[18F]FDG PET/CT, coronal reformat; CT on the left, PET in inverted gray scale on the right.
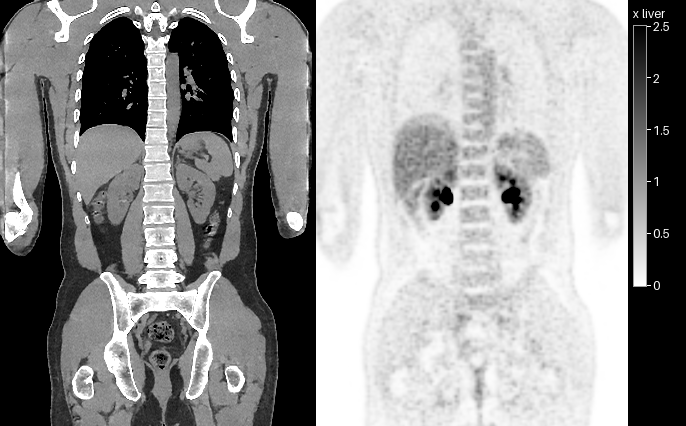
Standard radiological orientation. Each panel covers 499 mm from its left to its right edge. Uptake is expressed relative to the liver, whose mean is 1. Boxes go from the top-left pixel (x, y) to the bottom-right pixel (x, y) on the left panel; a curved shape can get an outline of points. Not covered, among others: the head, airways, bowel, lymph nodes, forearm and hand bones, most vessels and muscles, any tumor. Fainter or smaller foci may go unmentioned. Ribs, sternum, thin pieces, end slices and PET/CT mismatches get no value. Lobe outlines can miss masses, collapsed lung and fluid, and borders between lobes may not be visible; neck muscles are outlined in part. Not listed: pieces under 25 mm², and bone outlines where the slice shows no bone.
The plane lies in the middle of the trunk.
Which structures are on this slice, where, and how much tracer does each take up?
Left adrenal gland at (177, 155) to (179, 161). The right adrenal gland is at (136, 155) to (139, 160). Left kidney (175, 162) to (214, 223): mean uptake 1.3 times the liver's. The right kidney is at (107, 164) to (140, 223), mean uptake 1.5 times the liver's. Liver, (76, 124) to (140, 203), here 1.0 times the whole liver's mean. The left lower lobe is at (175, 71) to (232, 139) and (180, 60) to (186, 81), mean uptake 0.2 times the liver's. The right lower lobe is at (79, 56) to (146, 138), mean uptake 0.3 times the liver's. The left upper lobe is at (168, 16) to (233, 103), mean uptake 0.2 times the liver's. Right upper lobe, (82, 15) to (143, 74), mean uptake 0.2 times the liver's. Pancreas: (208, 172) to (218, 179). Spleen (196, 131) to (232, 175): mean uptake 0.8 times the liver's. The stomach is at (180, 132) to (201, 150). Aorta (166, 52) to (179, 134): mean uptake 0.8 times the liver's. Left deep back muscles, (159, 0) to (177, 14), mean uptake 0.3 times the liver's. The right deep back muscles are at (134, 0) to (151, 15), mean uptake 0.4 times the liver's. Left gluteus maximus outline (247, 314) (254, 317) (260, 336) (260, 343) (262, 344) (262, 373) (257, 381) (257, 399) (249, 425) (218, 425) (216, 424) (218, 412) (238, 404) (249, 393) (254, 381) (247, 370) (247, 355) (243, 349) (243, 335) (240, 325) (240, 321): mean uptake 0.2 times the liver's. Right gluteus maximus (76, 407) to (104, 425) and (63, 342) to (71, 361): mean uptake 0.2 times the liver's. Left gluteus medius (211, 277) to (246, 365): mean uptake 0.2 times the liver's. Right gluteus medius (66, 279) to (109, 369): mean uptake 0.3 times the liver's. Left gluteus minimus at (214, 344) to (220, 350). Right gluteus minimus: outline (108, 326) (111, 327) (111, 334) (107, 336) (107, 341) (103, 347) (103, 350) (101, 352) (101, 354) (99, 357) (98, 361) (97, 361) (96, 363) (90, 364) (89, 362) (93, 359) (94, 358) (94, 356) (96, 355) (97, 351) (99, 348) (99, 346) (102, 342) (107, 338) (107, 336) (108, 335). Left psoas (173, 190) to (192, 260): mean uptake 0.2 times the liver's. The right psoas is at (122, 191) to (142, 271), mean uptake 0.2 times the liver's. The left hip bone is at (185, 270) to (221, 399), mean uptake 0.3 times the liver's. Right ilium, acetabulum and ischium, (99, 271) to (139, 400), mean uptake 0.2 times the liver's. The sacrum is at (127, 290) to (195, 320), mean uptake 0.5 times the liver's. The left femur is at (225, 365) to (244, 393), mean uptake 0.1 times the liver's. Right femur, (72, 365) to (92, 399), mean uptake 0.1 times the liver's. Right humerus, (11, 167) to (31, 228), mean uptake 0.1 times the liver's. Left scapula, outline (215, 0) (217, 0) (218, 2) (218, 4) (221, 10) (225, 12) (226, 14) (228, 14) (229, 15) (238, 15) (240, 13) (240, 12) (245, 8) (247, 4) (249, 3) (249, 0) (256, 0) (256, 6) (254, 7) (254, 10) (253, 10) (251, 12) (251, 14) (249, 15) (249, 18) (246, 21) (246, 24) (245, 25) (245, 28) (248, 32) (248, 33) (249, 34) (252, 34) (252, 40) (247, 40) (246, 41) (243, 41) (243, 40) (241, 39) (241, 30) (240, 29) (240, 26) (238, 22) (236, 21) (236, 20) (234, 18) (232, 18) (232, 17) (230, 15) (228, 14) (224, 14) (222, 13) (222, 12) (217, 8) (216, 6) (216, 4) (215, 3), mean uptake 0.3 times the liver's. Right scapula, outline (48, 0) (57, 0) (62, 10) (70, 15) (89, 9) (93, 0) (95, 0) (95, 5) (92, 9) (84, 11) (69, 22) (65, 40) (56, 40) (54, 32) (61, 25) (61, 22) (55, 12) (49, 8), mean uptake 0.3 times the liver's. The vertebrae (parts of 17 levels) are at (151, 1) to (159, 9) and outline (135, 5) (140, 7) (144, 15) (149, 12) (162, 12) (164, 15) (167, 15) (171, 7) (174, 7) (176, 11) (174, 14) (169, 14) (165, 21) (157, 18) (155, 15) (153, 18) (144, 20) (141, 14) (135, 13) (133, 10) (135, 9) and (144, 20) to (151, 29) and (160, 21) to (167, 29) and (146, 37) to (165, 51) and (147, 52) to (165, 66) and (147, 67) to (164, 80) and (147, 81) to (165, 94) and (147, 97) to (165, 109) and (147, 112) to (165, 125) and (145, 127) to (167, 141) and (144, 145) to (168, 160) and (144, 162) to (171, 179) and (142, 184) to (173, 200) and (142, 206) to (174, 223) and (144, 226) to (174, 244) and (144, 249) to (176, 265) and (138, 270) to (182, 288), mean uptake 0.6 times the liver's. The right ribs are at outline (121, 7) (127, 7) (128, 10) (122, 11) (121, 13) (120, 11) (119, 13) (100, 21) (104, 16) (108, 14) (108, 12) (120, 9) and (132, 20) to (140, 26) and (84, 32) to (93, 43) and (142, 35) to (145, 41) and (79, 54) to (84, 63) and (77, 70) to (81, 79) and (76, 89) to (79, 100) and (74, 109) to (79, 121) and (75, 130) to (78, 146) and (71, 160) to (75, 173) and (77, 192) to (79, 200) and (84, 216) to (88, 223). Left ribs at outline (184, 9) (193, 9) (201, 12) (209, 20) (207, 21) (199, 15) (191, 15) (185, 13) (183, 11) and (169, 21) to (177, 28) and (218, 34) to (225, 44) and (165, 35) to (168, 41) and (226, 54) to (231, 63) and (230, 70) to (235, 79) and (235, 87) to (238, 99) and (232, 107) to (237, 121) and (232, 126) to (235, 140) and (235, 152) to (238, 166) and (233, 182) to (236, 193) and (228, 209) to (231, 216).
On PET there is increased uptake at (183, 175) to (190, 180) and (185, 179) to (206, 210), in or next to the left kidney (highest among them: peak over 2.5 x liver, where the scale ends). Increased uptake in or close to the right kidney lies at (115, 201) to (122, 210) and (116, 186) to (136, 204); highest among them: peak over 2.5 x liver, where the scale ends.